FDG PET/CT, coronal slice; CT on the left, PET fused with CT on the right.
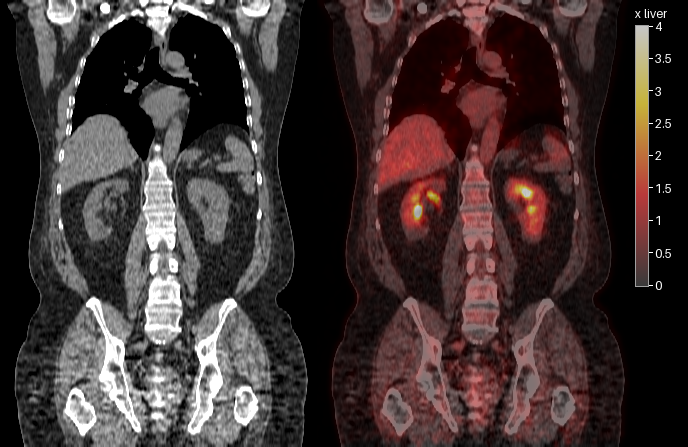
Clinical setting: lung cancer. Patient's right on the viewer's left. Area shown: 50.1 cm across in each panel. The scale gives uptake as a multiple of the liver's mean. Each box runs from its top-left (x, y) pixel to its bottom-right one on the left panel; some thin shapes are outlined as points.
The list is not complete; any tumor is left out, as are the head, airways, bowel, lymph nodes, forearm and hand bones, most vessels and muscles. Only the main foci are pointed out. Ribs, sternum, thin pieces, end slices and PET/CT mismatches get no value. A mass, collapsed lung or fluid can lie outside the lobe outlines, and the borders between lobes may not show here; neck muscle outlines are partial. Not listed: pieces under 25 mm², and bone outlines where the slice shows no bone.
The plane lies in the middle of the trunk.
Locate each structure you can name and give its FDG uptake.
Right adrenal at (130, 166) to (133, 171). Left kidney (187, 178) to (230, 243): about 1.7 x liver. The right kidney is at (83, 178) to (127, 243) and (104, 203) to (116, 212), about 1.1 x liver. Liver, (61, 116) to (137, 190), here 1.1 times the whole liver's mean. Lower lobe of the left lung, (180, 78) to (247, 149), about 0.2 x liver. The lower lobe of the right lung is at (72, 88) to (154, 158), about 0.4 x liver. Middle lobe of the right lung at (98, 84) to (127, 96). The upper lobe of the left lung is at (170, 16) to (240, 93), about 0.3 x liver. Upper lobe of the right lung (78, 22) to (150, 90): about 0.3 x liver. Spleen, (217, 134) to (253, 171), about 0.7 x liver. Stomach with its contents (183, 147) to (201, 162): about 0.3 x liver. The left atrium is at (145, 91) to (176, 115), about 0.8 x liver. Aorta (162, 119) to (182, 162) and (166, 53) to (184, 65): about 0.8 x liver. The portal or splenic vein is at (213, 156) to (220, 162). The pulmonary artery is at (175, 69) to (190, 77). Left gluteus medius (227, 309) to (265, 387): about 0.3 x liver. Right gluteus medius (59, 306) to (93, 396): about 0.4 x liver. Left gluteus minimus: (218, 338) to (235, 383). Right gluteus minimus, (81, 338) to (104, 387), about 0.4 x liver. Left psoas muscle, (177, 219) to (197, 293), about 0.3 x liver. Left iliopsoas muscle, (196, 309) to (217, 340), about 0.2 x liver. Right psoas muscle (126, 216) to (144, 308): about 0.3 x liver. Right iliopsoas muscle (103, 306) to (128, 340): about 0.3 x liver. Left iliac bone, acetabulum and ischium outline (229, 297) (234, 300) (236, 305) (226, 316) (215, 341) (217, 368) (219, 369) (222, 383) (215, 396) (212, 397) (211, 415) (205, 419) (199, 430) (196, 430) (195, 433) (189, 433) (188, 422) (194, 415) (197, 405) (196, 388) (201, 371) (197, 347) (200, 341) (209, 338) (217, 327) (220, 309): about 0.4 x liver. Right iliac bone, acetabulum and ischium outline (91, 297) (95, 297) (98, 300) (108, 330) (123, 344) (122, 368) (132, 412) (139, 422) (139, 430) (134, 430) (125, 413) (120, 412) (117, 403) (109, 396) (106, 384) (100, 380) (106, 358) (106, 341) (92, 309) (89, 305) (86, 305): about 0.4 x liver. Sacrum: (152, 338) to (164, 343). Left clavicle at (205, 0) to (212, 2). The right clavicle is at (101, 3) to (109, 12). The left femur is at (234, 388) to (256, 424), about 0.1 x liver. Right femur (66, 388) to (95, 433) and (100, 381) to (110, 393): about 0.2 x liver. Left humerus (240, 0) to (269, 15): about 0.1 x liver. The right humerus is at (48, 0) to (75, 24), about 0.2 x liver. The vertebrae (parts of 11 levels) are at (139, 0) to (149, 2) and (166, 0) to (171, 2) and (146, 6) to (170, 24) and (152, 22) to (167, 33) and (150, 156) to (162, 165) and (146, 166) to (171, 183) and (143, 188) to (173, 208) and (145, 213) to (175, 233) and (147, 234) to (174, 249) and (154, 253) to (158, 255) and (150, 259) to (157, 274) and (169, 259) to (176, 271) and (167, 275) to (171, 280) and (155, 278) to (160, 280) and (147, 281) to (180, 305) and (145, 309) to (181, 330), about 0.7 x liver. The right ribs are at (132, 9) to (142, 15) and (109, 16) to (124, 27) and (92, 38) to (98, 46) and (81, 59) to (84, 65) and (76, 78) to (79, 87) and (69, 97) to (73, 105) and (67, 109) to (72, 118) and (67, 125) to (70, 133) and (59, 150) to (63, 162) and (57, 184) to (60, 193) and (59, 222) to (61, 227). Left ribs at outline (177, 0) (180, 0) (181, 3) (187, 3) (188, 6) (193, 6) (194, 9) (198, 9) (198, 12) (204, 13) (206, 18) (201, 18) (200, 15) (194, 15) (193, 12) (188, 12) (187, 8) (172, 8) (173, 3) (176, 3) and (223, 25) to (230, 37) and (235, 44) to (239, 52) and (240, 59) to (244, 68) and (243, 78) to (247, 87) and (245, 97) to (250, 105) and (247, 116) to (251, 127) and (252, 141) to (256, 152) and (257, 172) to (261, 183) and (257, 209) to (261, 218).
Increased uptake in or close to the left kidney lies at (198, 184) to (216, 199) and (210, 206) to (219, 215); highest among them: peak above the display maximum of 4 x liver. On PET there is increased uptake at (95, 194) to (105, 221) and (111, 191) to (121, 202), in or next to the right kidney (highest among them: peak above the display maximum of 4 x liver).